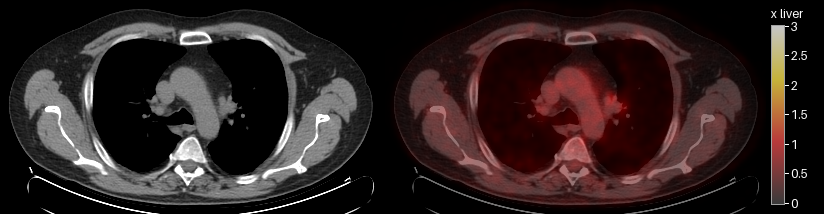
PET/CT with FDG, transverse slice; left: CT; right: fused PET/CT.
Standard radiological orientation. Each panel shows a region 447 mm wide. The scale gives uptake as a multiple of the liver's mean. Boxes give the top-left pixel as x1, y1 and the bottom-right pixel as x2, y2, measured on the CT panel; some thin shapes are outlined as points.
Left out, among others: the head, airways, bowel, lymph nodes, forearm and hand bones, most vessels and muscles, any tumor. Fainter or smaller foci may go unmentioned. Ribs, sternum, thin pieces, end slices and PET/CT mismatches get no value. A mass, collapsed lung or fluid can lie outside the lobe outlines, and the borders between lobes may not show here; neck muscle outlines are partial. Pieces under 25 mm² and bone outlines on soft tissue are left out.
Thoracic level.
The lower lobe of the left lung is at x1=224 y1=161 x2=254 y2=173. Lower lobe of the right lung: outline 169,151 158,163 148,169 134,170 121,164 125,162 126,164 135,164 137,166 144,165 146,162 156,160. The upper lobe of the left lung is at x1=208 y1=40 x2=286 y2=169, about 0.2 x liver. The upper lobe of the right lung is at x1=94 y1=40 x2=185 y2=165, about 0.2 x liver. The aorta is at x1=171 y1=68 x2=218 y2=138, about 0.7 x liver. Left paraspinal muscles, x1=191 y1=176 x2=218 y2=191, about 0.4 x liver. Right paraspinal muscles, x1=154 y1=174 x2=181 y2=189, about 0.4 x liver. Left scapula: outline 319,114 327,115 328,119 318,124 316,139 303,153 301,163 306,169 299,172 294,167 289,167 273,171 263,176 263,173 267,170 290,165 302,155 305,148 315,137 316,117. Right scapula at outline 48,106 59,108 62,129 80,154 87,159 101,163 106,173 94,165 74,162 79,156 78,153 63,135 58,123 58,115 45,110. The sternum is at x1=180 y1=31 x2=210 y2=45. The vertebrae (parts of two levels) are at x1=176 y1=137 x2=203 y2=161 and x1=176 y1=166 x2=181 y2=171 and x1=195 y1=168 x2=201 y2=172 and x1=175 y1=169 x2=202 y2=184, about 0.6 x liver. The right ribs are at x1=114 y1=35 x2=131 y2=43 and x1=85 y1=79 x2=92 y2=109 and x1=94 y1=141 x2=114 y2=168 and x1=157 y1=154 x2=175 y2=173. Left ribs at x1=260 y1=38 x2=272 y2=47 and x1=275 y1=121 x2=291 y2=154 and x1=237 y1=175 x2=255 y2=183.